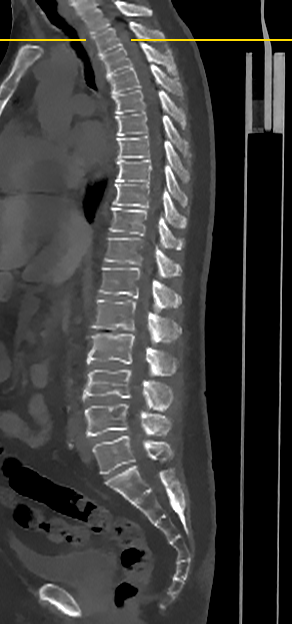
Sagittal CT along the spine; the yellow line, broken over the vertebra, marks the level of the next picture.
The slice is at T2.
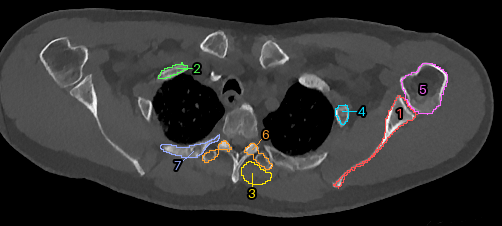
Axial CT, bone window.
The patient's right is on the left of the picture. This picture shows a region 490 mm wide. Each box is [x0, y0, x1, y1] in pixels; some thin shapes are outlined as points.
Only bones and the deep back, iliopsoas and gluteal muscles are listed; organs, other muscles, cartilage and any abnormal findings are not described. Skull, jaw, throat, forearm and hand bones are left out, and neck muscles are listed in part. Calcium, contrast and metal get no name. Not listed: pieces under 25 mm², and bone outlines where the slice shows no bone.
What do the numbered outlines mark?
1: left scapula
2: right 1st rib
3: left deep back muscles
4: left 2nd rib
5: left humerus
6: T3 vertebra
7: right 3rd rib
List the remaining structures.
T2 vertebra: [222, 106, 258, 137] and [232, 163, 241, 182]
Left 1st rib: [299, 72, 328, 92]
Left 3rd rib: outline 263,145 289,158 328,154 313,168 294,171 275,163
Right 2nd rib: [137, 96, 152, 119]
Left clavicle: [259, 40, 289, 68]
Right clavicle: [199, 31, 229, 57]
Right humerus: [40, 37, 88, 86]
Right scapula: outline 84,75 91,75 97,97 97,117 103,132 127,157 137,161 143,174 107,142 93,115 70,94 70,87
Right deep back muscles: [198, 156, 231, 181]